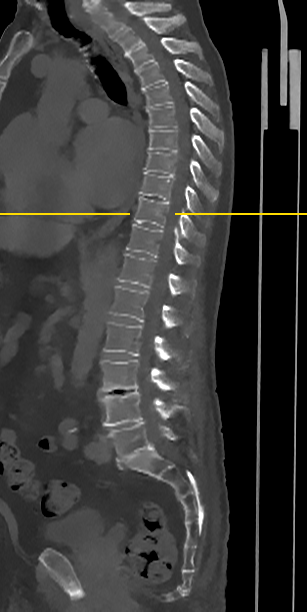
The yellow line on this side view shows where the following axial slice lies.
Level: T10.
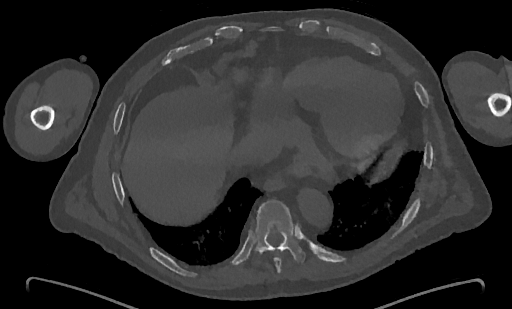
Axial CT, bone window.
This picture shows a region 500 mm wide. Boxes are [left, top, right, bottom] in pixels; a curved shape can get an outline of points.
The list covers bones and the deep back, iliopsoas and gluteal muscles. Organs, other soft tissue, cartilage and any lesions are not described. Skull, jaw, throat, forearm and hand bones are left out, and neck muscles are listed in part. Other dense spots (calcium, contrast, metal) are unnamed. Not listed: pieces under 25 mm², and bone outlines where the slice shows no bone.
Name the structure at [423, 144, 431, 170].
Left 8th rib.
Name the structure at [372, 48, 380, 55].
Left 6th rib.
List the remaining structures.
T10 vertebra: [255, 201, 305, 261]
Right 6th rib: [161, 48, 179, 66]
Left 9th rib: [391, 201, 419, 238]
Left humerus: [488, 92, 511, 115]
Right 9th rib: outline 151,248 176,262 177,266 183,270 197,273 197,275 189,277 169,269 154,258
Left deep back muscles: [283, 256, 336, 278]
Left 7th rib: [415, 84, 428, 107]
Right humerus: [29, 104, 54, 129]
Right deep back muscles: [221, 258, 273, 284]
Left 10th rib: [308, 241, 342, 261] and [295, 227, 301, 240]
Right 7th rib: [114, 104, 125, 135]
Right 10th rib: outline 252,230 254,232 254,243 251,251 244,260 229,268 229,262 244,246
Right 8th rib: [112, 173, 125, 206]
Part of T9: [274, 256, 280, 272]
Sternum: [265, 26, 281, 31]